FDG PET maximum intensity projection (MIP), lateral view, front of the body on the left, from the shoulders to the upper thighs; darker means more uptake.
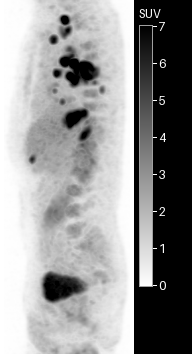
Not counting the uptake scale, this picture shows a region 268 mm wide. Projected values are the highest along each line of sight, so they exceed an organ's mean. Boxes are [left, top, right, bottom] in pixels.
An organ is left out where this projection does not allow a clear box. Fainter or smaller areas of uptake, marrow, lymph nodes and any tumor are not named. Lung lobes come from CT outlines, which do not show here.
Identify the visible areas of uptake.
The liver is at [21, 99, 106, 183], around SUV 2.5 as projected. The bladder is at [40, 271, 84, 306], peak above the display maximum of SUV 7. Kidney region, [65, 134, 100, 194], SUV up to 4.7 here.
An area of increased uptake lies at the level of the lower chest or upper abdomen, covering [60, 107, 88, 130]; peak above the display maximum of SUV 7. Increased uptake at the level of the chest covers [63, 57, 100, 89] (peak above the display maximum of SUV 7). Focal uptake at the level of the lower neck or upper chest, at [58, 14, 71, 25]: peak above the display maximum of SUV 7. A focus of increased uptake lies at the level of the chest, at [51, 67, 64, 78]; peak above the display maximum of SUV 7. Focal uptake at the level of the lower chest or upper abdomen, at [77, 125, 91, 141]: peak above the display maximum of SUV 7. There is a focus of increased uptake at the level of the chest (peak above the display maximum of SUV 7), at [57, 25, 72, 39].